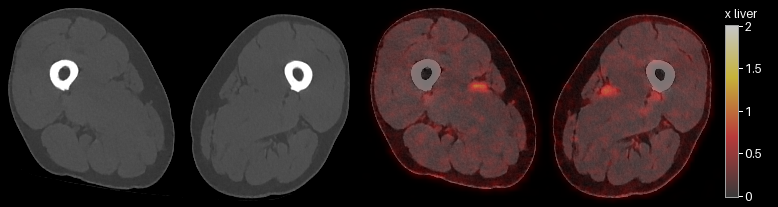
PET/CT with FDG, transverse slice (bone window); CT on the left, PET fused with CT on the right.
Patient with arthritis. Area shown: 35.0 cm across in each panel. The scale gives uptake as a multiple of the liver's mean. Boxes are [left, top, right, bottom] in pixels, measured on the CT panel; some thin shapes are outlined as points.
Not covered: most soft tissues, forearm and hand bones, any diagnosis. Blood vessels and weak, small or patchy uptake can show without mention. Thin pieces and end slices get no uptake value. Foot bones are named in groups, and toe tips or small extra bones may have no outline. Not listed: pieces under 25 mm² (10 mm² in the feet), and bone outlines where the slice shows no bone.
Thigh level.
[{"structure": "left femur", "location": "[283, 58, 313, 91]", "uptake": "mean uptake 0.1 times the liver's"}, {"structure": "right femur", "location": "[48, 57, 78, 90]", "uptake": "mean uptake 0.1 times the liver's"}]